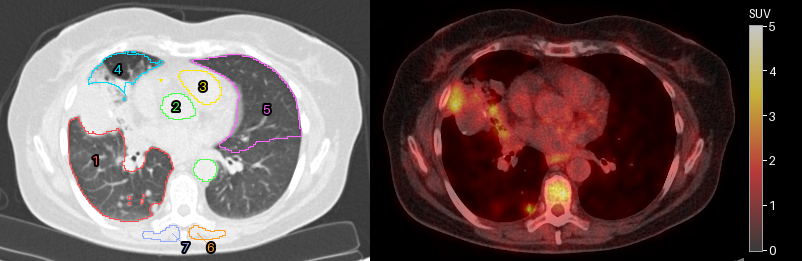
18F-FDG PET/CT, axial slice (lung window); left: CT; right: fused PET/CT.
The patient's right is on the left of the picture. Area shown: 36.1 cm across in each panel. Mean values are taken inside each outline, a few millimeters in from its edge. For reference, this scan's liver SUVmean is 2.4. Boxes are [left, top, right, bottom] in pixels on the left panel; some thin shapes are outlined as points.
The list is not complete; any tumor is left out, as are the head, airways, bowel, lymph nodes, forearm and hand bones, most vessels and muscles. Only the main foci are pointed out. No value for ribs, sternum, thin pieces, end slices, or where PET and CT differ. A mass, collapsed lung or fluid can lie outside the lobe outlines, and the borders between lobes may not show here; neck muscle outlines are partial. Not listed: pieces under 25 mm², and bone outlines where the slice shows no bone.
Chest.
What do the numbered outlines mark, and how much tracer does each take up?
1: right lower lobe, SUVmean 0.7, well below the liver
2: aorta, SUVmean 1.4, below the liver
3: right ventricle, SUVmean 1.2, below the liver
4: right middle lobe, SUVmean 0.7, well below the liver
5: left upper lobe, SUVmean 0.4, well below the liver
6: left deep back muscles, SUVmean 0.9
7: right deep back muscles, SUVmean 1.2
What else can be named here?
Left lower lobe: [205, 137, 299, 219]; SUVmean 0.5, well below the liver
Right upper lobe: [139, 53, 159, 62]
Left atrium: [153, 122, 207, 152]; SUVmean 1.4, below the liver
Right atrium: [134, 77, 161, 115]; SUVmean 1.3, below the liver
Left scapula: [311, 140, 328, 172]
Right scapula: [34, 137, 52, 170]
Sternum: [171, 43, 202, 56]
Vertebrae (parts of two levels): [154, 176, 213, 230] and [182, 231, 185, 243]; SUVmean 3.0
Right ribs: [99, 43, 124, 59] and [65, 88, 75, 109] and [60, 130, 67, 155] and outline 72,183 105,223 118,229 97,223 80,203
Left ribs: [245, 47, 270, 64] and [290, 82, 299, 96] and [300, 114, 309, 133] and [286, 157, 304, 198]
A focus of increased uptake lies in the chest, right of the midline, next to a right rib, at [77, 98, 85, 109]; peak SUV 4.3 in this picture.